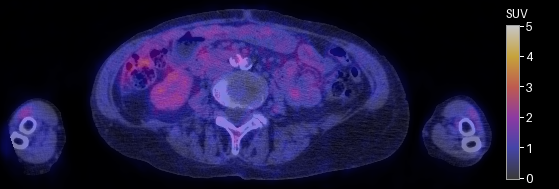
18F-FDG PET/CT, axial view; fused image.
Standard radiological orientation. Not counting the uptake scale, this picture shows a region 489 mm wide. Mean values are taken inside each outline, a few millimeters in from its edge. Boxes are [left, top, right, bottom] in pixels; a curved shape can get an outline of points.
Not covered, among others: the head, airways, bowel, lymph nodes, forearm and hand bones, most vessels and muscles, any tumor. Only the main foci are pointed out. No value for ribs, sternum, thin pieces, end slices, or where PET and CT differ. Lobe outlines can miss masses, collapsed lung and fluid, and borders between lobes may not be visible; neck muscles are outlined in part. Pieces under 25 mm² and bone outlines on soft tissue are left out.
Abdomen.
| Structure | Location | Uptake |
|---|---|---|
| right kidney | [151, 71, 193, 110] | SUVmean 2.0 |
| liver | [200, 27, 230, 33] and [165, 29, 181, 39] | - |
| stomach | outline 255,28 287,32 294,37 296,45 291,51 278,50 272,46 276,48 281,45 283,40 279,36 252,30 | - |
| left common iliac artery | [241, 59, 251, 68] | - |
| right common iliac artery | [231, 54, 240, 65] | - |
| inferior vena cava | [208, 68, 222, 76] | - |
| left deep back muscles | [244, 129, 305, 164] | SUVmean 0.8 |
| right deep back muscles | [169, 125, 228, 162] | SUVmean 0.8 |
| left psoas | [274, 85, 283, 110] | - |
| right psoas | [189, 88, 207, 108] | SUVmean 1.2 |
| vertebrae (parts of two levels) | [212, 82, 236, 107] and [254, 114, 267, 124] and outline 217,117 227,120 235,128 256,119 260,127 252,128 243,135 235,155 232,153 231,135 215,122 | - |